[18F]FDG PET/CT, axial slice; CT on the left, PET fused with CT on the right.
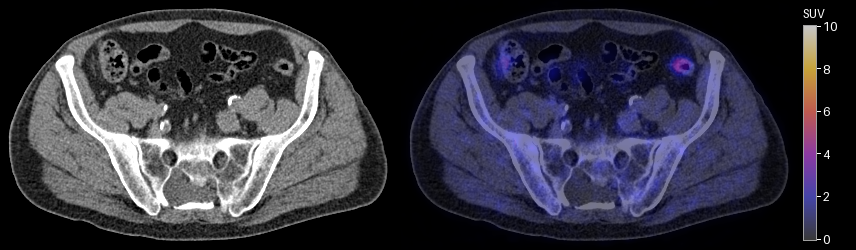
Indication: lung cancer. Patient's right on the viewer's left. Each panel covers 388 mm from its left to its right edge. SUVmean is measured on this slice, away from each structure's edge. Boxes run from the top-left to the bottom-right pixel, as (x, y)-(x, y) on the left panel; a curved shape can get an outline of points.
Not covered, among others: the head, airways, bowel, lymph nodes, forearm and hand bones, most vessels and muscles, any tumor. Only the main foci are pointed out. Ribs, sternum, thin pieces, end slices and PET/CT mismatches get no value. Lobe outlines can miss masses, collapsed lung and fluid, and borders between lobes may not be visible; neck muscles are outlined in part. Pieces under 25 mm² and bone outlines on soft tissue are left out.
The slice passes through the pelvis.
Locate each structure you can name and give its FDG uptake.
On this slice:
- Left iliac artery: (228, 95)-(241, 108)
- Right iliac artery: (154, 103)-(166, 113)
- Left iliac vein: (219, 112)-(240, 131); mean SUV 1.3
- Right iliac vein: (151, 107)-(161, 119)
- Left paraspinal muscles: (205, 212)-(221, 220)
- Right paraspinal muscles: (162, 209)-(186, 220)
- Left gluteus maximus: outline (344, 167) (352, 167) (357, 174) (355, 183) (344, 193) (282, 211) (260, 222) (251, 220) (273, 198); mean SUV 0.9
- Right gluteus maximus: outline (44, 164) (99, 194) (126, 204) (135, 212) (136, 219) (122, 219) (59, 196) (40, 176) (40, 166); mean SUV 0.9
- Left gluteus medius: outline (333, 81) (343, 84) (352, 98) (360, 129) (358, 150) (346, 159) (284, 187) (271, 187) (271, 180) (279, 167) (327, 122); mean SUV 0.8
- Right gluteus medius: (30, 95)-(115, 187); mean SUV 0.8
- Left gluteus minimus: outline (325, 83) (329, 84) (326, 117) (315, 134) (294, 145) (294, 141) (313, 120); mean SUV 0.7
- Right gluteus minimus: outline (54, 77) (70, 113) (96, 145) (74, 133) (57, 113) (50, 96) (50, 81); mean SUV 0.7
- Left iliopsoas muscle: (239, 64)-(309, 133); mean SUV 0.9
- Right iliopsoas muscle: (77, 77)-(152, 131); mean SUV 0.9
- Left iliac bone: outline (310, 51) (318, 52) (323, 58) (318, 75) (317, 108) (312, 120) (284, 147) (260, 199) (253, 207) (233, 216) (230, 208) (232, 211) (236, 205) (234, 201) (241, 196) (250, 177) (256, 141) (280, 134) (301, 113) (310, 83); mean SUV 1.2
- Right iliac bone: outline (64, 55) (73, 57) (73, 77) (90, 117) (107, 131) (133, 138) (138, 170) (150, 196) (153, 200) (155, 198) (153, 214) (131, 199) (104, 144) (88, 133) (71, 113) (67, 92) (56, 68) (57, 60); mean SUV 1.4
- Sacrum: (134, 138)-(255, 211); mean SUV 1.0